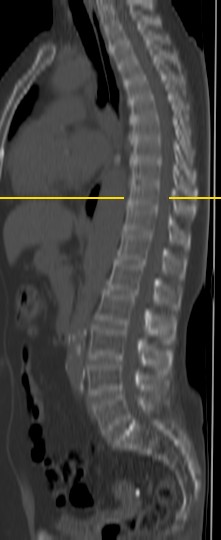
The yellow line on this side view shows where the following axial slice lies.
The slice is at T10.
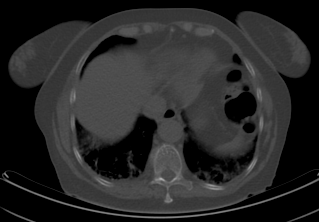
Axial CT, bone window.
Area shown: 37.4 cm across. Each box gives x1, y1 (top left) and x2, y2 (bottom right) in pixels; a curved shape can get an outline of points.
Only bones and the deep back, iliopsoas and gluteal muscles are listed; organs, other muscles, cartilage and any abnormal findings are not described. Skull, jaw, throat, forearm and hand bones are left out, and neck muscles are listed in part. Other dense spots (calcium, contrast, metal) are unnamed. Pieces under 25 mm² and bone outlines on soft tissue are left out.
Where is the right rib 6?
At x1=76 y1=54 x2=87 y2=73.
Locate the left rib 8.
At x1=259 y1=116 x2=262 y2=130.
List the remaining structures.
Left rib 10: x1=203 y1=184 x2=224 y2=190
Part of T9: x1=165 y1=194 x2=171 y2=202
Right rib 9: x1=74 y1=147 x2=82 y2=164
Right paraspinal muscles: x1=123 y1=184 x2=163 y2=199
Right rib 8: x1=71 y1=117 x2=74 y2=130
Right rib 10: x1=95 y1=177 x2=112 y2=186
Right rib 7: x1=70 y1=89 x2=74 y2=103
Left rib 6: x1=245 y1=61 x2=254 y2=76
Left paraspinal muscles: x1=172 y1=187 x2=207 y2=199
Left rib 7: x1=257 y1=88 x2=261 y2=101
T10: x1=151 y1=145 x2=191 y2=189
Left rib 9: x1=246 y1=157 x2=257 y2=174